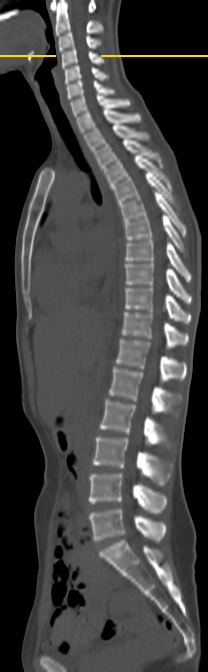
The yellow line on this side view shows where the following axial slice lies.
Level: C4.
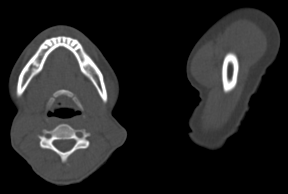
Axial CT, bone window.
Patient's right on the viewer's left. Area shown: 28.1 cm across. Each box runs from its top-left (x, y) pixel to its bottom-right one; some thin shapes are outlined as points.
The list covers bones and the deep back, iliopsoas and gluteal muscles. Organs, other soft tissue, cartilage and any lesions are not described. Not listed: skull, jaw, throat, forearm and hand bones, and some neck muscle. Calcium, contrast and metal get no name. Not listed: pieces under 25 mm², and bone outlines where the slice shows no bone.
Labeled structures:
C4 vertebra: (38, 124) to (89, 162)
Left humerus: (221, 51) to (238, 93)